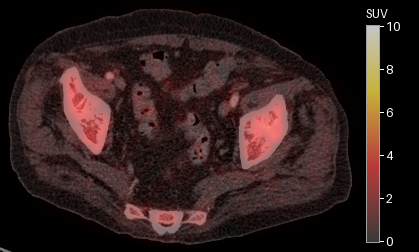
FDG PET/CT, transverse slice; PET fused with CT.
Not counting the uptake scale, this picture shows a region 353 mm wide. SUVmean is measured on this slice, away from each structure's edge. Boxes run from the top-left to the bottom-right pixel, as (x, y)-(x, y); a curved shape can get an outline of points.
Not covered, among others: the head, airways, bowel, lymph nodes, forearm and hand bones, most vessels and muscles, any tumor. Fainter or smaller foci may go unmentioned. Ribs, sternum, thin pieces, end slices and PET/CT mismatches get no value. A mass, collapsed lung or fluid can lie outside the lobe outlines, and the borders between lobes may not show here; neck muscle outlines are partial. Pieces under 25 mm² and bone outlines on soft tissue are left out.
The slice passes through the pelvis.
The left external iliac artery is at (230, 92)-(238, 106). Right external iliac artery at (105, 72)-(113, 79). Left external iliac vein at (219, 100)-(230, 116). Right iliac vein: (114, 77)-(124, 88). Left gluteus maximus (213, 178)-(324, 222): SUVmean about 0.6. Right gluteus maximus outline (28, 152) (41, 155) (48, 163) (67, 166) (106, 189) (120, 204) (121, 217) (110, 216) (93, 203) (40, 179) (31, 167): SUVmean about 0.6. Left gluteus medius (264, 114)-(333, 179): SUVmean about 0.8. The right gluteus medius is at (20, 86)-(61, 154), SUVmean about 0.7. Left gluteus minimus, outline (301, 104) (306, 104) (312, 114) (306, 137) (283, 159) (268, 163) (293, 131), SUVmean about 0.6. Right gluteus minimus outline (44, 77) (52, 78) (59, 111) (72, 127) (78, 142) (65, 139) (48, 119) (39, 88): SUVmean about 0.6. The left iliopsoas is at (241, 80)-(303, 108), SUVmean about 0.8. Right iliopsoas, outline (60, 58) (104, 78) (110, 84) (109, 96) (97, 97) (91, 93) (73, 68) (67, 70) (57, 63), SUVmean about 1.4. Left ilium and acetabulum, (239, 95)-(287, 168), SUVmean about 2.9. The right ilium is at (60, 69)-(109, 153), SUVmean about 2.8. Sacrum (125, 204)-(206, 234): SUVmean about 1.9.